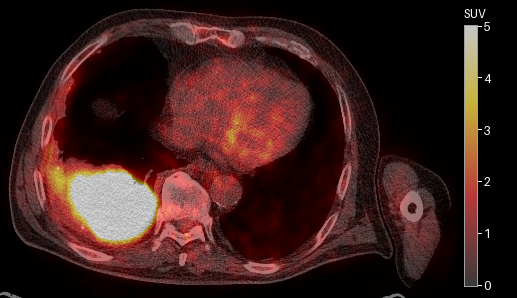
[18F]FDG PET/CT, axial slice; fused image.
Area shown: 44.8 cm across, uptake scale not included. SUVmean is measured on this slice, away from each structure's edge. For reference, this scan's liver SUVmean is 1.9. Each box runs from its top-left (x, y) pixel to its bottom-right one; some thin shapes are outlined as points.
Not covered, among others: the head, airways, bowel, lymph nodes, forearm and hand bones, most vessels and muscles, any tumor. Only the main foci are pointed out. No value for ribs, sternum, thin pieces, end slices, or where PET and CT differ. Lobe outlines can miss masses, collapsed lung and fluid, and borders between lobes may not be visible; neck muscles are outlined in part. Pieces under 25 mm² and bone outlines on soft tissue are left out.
The slice passes through the chest.
[{"structure": "left lower lobe", "location": "(221, 165) to (340, 259)", "uptake": "SUVmean 0.4, well below the liver"}, {"structure": "right lower lobe", "location": "(54, 106) to (186, 190)", "uptake": "SUVmean 0.3, well below the liver"}, {"structure": "right middle lobe", "location": "(65, 37) to (166, 119)", "uptake": "SUVmean 0.1, well below the liver"}, {"structure": "left upper lobe", "location": "outline (273, 48) (291, 52) (309, 63) (334, 92) (343, 125) (340, 168) (302, 164) (276, 170) (275, 166) (308, 138) (315, 124) (318, 105) (313, 86) (283, 58) (267, 50)", "uptake": "SUVmean 0.3, well below the liver"}, {"structure": "myocardium", "location": "outline (279, 80) (291, 80) (307, 89) (311, 97) (309, 121) (294, 147) (280, 158) (267, 164) (244, 164) (239, 161) (239, 156) (269, 151) (292, 133) (304, 107) (301, 94) (292, 88) (276, 88) (249, 111) (231, 119) (221, 130) (219, 119) (251, 92)", "uptake": "SUVmean 1.3, below the liver"}, {"structure": "left atrium", "location": "(211, 134) to (237, 156)"}, {"structure": "right atrium", "location": "(168, 79) to (217, 145)", "uptake": "SUVmean 1.0, below the liver"}, {"structure": "left ventricle", "location": "(222, 89) to (303, 155)", "uptake": "SUVmean 1.5, below the liver"}, {"structure": "right ventricle", "location": "(196, 62) to (281, 118)", "uptake": "SUVmean 1.1, below the liver"}, {"structure": "aorta", "location": "(210, 176) to (241, 207)", "uptake": "SUVmean 1.2, below the liver"}, {"structure": "inferior vena cava", "location": "(168, 126) to (192, 147)"}, {"structure": "left deep back muscles", "location": "(188, 245) to (232, 270)", "uptake": "SUVmean 0.8"}, {"structure": "right deep back muscles", "location": "(130, 242) to (177, 265)", "uptake": "SUVmean 0.7"}, {"structure": "left humerus", "location": "(400, 191) to (422, 221)", "uptake": "SUVmean 0.6"}, {"structure": "sternum", "location": "(196, 26) to (232, 45)"}, {"structure": "vertebrae (parts of three levels)", "location": "(168, 172) to (184, 184) and (185, 174) to (206, 195) and (162, 179) to (174, 193) and (162, 192) to (209, 221) and outline (167, 228) (181, 234) (200, 229) (204, 241) (196, 238) (181, 244) (177, 239) (165, 236) (160, 245) (151, 250) (155, 239) and (205, 243) to (209, 250) and (179, 253) to (186, 265)"}, {"structure": "right ribs", "location": "outline (98, 42) (100, 44) (73, 69) (66, 81) (62, 82) (62, 74) (71, 60) (87, 46) and (41, 119) to (50, 145) and (34, 172) to (44, 208) and (155, 211) to (163, 233) and (70, 243) to (112, 259)"}, {"structure": "left ribs", "location": "(339, 91) to (351, 138) and (336, 165) to (349, 199) and (308, 214) to (335, 252) and (204, 217) to (213, 241) and (244, 262) to (277, 273)"}]
An area of increased uptake lies in the chest, right of the midline, next to the right lower lobe, covering (49, 168) to (159, 244); peak above SUV 5, the top of the scale.